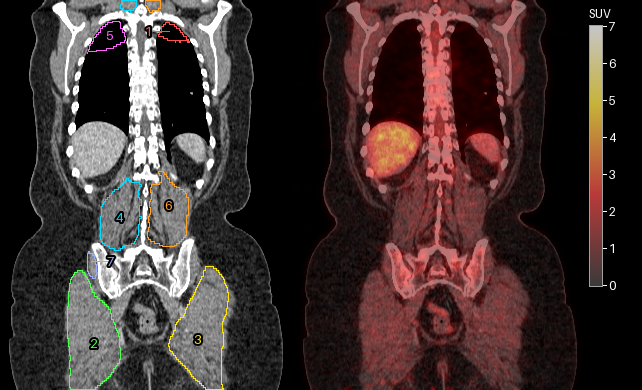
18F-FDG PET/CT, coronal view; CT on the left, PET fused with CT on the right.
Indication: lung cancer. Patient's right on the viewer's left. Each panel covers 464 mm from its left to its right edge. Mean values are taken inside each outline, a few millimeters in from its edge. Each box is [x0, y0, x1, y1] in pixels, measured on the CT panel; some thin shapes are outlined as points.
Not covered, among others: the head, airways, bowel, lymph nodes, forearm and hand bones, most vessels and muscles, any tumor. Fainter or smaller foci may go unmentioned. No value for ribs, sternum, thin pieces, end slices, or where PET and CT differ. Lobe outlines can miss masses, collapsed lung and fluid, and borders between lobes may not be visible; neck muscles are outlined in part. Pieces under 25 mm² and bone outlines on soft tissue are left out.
The plane lies in the back part of the trunk.
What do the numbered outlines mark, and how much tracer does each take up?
1: left upper lobe
2: right gluteus maximus, SUVmean about 1.1
3: left gluteus maximus, SUVmean about 1.0
4: right deep back muscles, SUVmean about 1.1
5: right upper lobe, SUVmean about 0.5, well below the liver
6: left deep back muscles, SUVmean about 1.1
7: right gluteus medius, SUVmean about 1.3
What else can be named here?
Liver: [73, 122, 125, 177]; SUVmean about 3.2
Left lower lobe: [156, 37, 208, 151]; SUVmean about 0.6, well below the liver
Right lower lobe: [74, 41, 128, 132]; SUVmean about 0.5, well below the liver
Spleen: [176, 131, 204, 162]; SUVmean about 2.2, below the liver
Left gluteus medius: [190, 249, 202, 276]; SUVmean about 1.1
Left ilium: [172, 238, 193, 295]; SUVmean about 1.8
Right ilium: [91, 242, 117, 297]; SUVmean about 1.9
Sacrum: [111, 253, 174, 295]; SUVmean about 1.6
Left clavicle: [202, 0, 207, 1]
Left scapula: outline 220,0 230,6 222,15 212,34 216,56 216,89 215,95 213,95 212,90 215,85 214,54 209,36 203,29 200,29 199,24 206,26 213,20 217,14 217,4; SUVmean about 1.2
Right scapula: outline 61,2 64,4 68,20 74,26 79,26 83,22 83,27 75,34 69,47 66,67 67,93 65,93 65,64 71,32 53,8 55,4 60,4; SUVmean about 1.0
Vertebrae (parts of 17 levels): [135, 4, 145, 14] and [120, 11, 139, 23] and [142, 11, 160, 25] and [129, 24, 135, 35] and [145, 24, 150, 33] and [131, 39, 137, 53] and [144, 39, 148, 51] and [142, 52, 149, 66] and [130, 54, 139, 66] and [131, 67, 150, 81] and [131, 81, 152, 95] and [132, 96, 153, 108] and [134, 111, 141, 121] and [146, 111, 153, 119] and [135, 124, 139, 136] and [151, 124, 155, 134] and [134, 137, 144, 162] and [148, 137, 157, 160] and [153, 156, 158, 168] and [134, 159, 139, 166] and [138, 165, 155, 179] and [133, 172, 137, 179] and [154, 176, 157, 183] and [142, 184, 147, 196] and [142, 201, 146, 215] and [140, 216, 145, 230] and [140, 231, 144, 241] and [128, 244, 157, 254]; SUVmean about 2.1
Right ribs: [98, 11, 119, 23] and [123, 24, 128, 29] and [84, 37, 91, 46] and [126, 39, 130, 46] and [128, 51, 130, 59] and [78, 58, 83, 65] and [128, 64, 130, 72] and [74, 73, 80, 80] and [129, 81, 131, 85] and [73, 86, 78, 95] and [129, 94, 131, 100] and [72, 103, 78, 113] and [129, 107, 133, 115] and [68, 122, 73, 134] and [129, 126, 133, 134] and [128, 144, 132, 151] and [67, 146, 71, 156] and [72, 169, 78, 177] and [84, 184, 91, 192]
Left ribs: [162, 13, 183, 25] and [153, 26, 159, 31] and [150, 37, 155, 46] and [190, 39, 197, 46] and [150, 51, 153, 59] and [197, 54, 202, 63] and [151, 66, 154, 72] and [201, 69, 205, 76] and [153, 81, 155, 85] and [203, 82, 207, 89] and [154, 92, 157, 100] and [203, 96, 208, 106] and [154, 107, 158, 115] and [206, 112, 210, 123] and [156, 124, 161, 132] and [210, 135, 214, 147] and [158, 141, 163, 149] and [208, 159, 212, 168] and [172, 174, 175, 179] and [197, 180, 202, 188]